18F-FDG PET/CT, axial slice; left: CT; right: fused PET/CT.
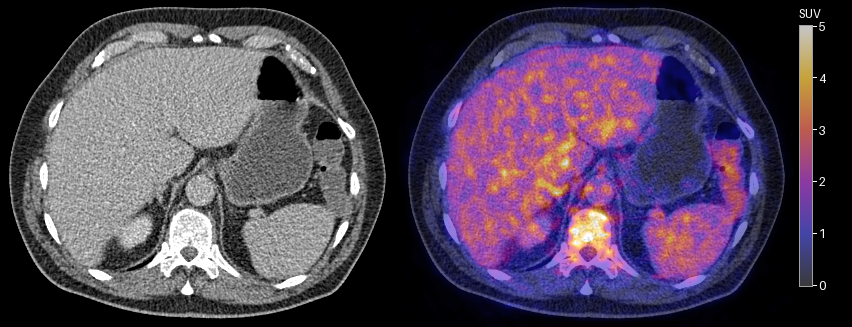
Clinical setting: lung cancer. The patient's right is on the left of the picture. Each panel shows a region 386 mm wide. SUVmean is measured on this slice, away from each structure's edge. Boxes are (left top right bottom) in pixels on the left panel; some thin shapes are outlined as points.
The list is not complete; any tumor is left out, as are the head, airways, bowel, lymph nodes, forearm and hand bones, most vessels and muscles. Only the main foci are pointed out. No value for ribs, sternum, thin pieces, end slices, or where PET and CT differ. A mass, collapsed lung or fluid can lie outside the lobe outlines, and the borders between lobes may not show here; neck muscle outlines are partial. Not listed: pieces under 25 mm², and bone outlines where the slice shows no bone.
The slice passes through the abdomen.
Anatomy and uptake:
- Right adrenal gland: (147 185 166 204)
- Right kidney: (115 214 152 248); SUVmean about 2.3
- Liver: (49 46 263 265); SUVmean about 2.4
- Spleen: (243 203 334 276); SUVmean about 2.4
- Stomach: (218 54 313 205); SUVmean about 0.6
- Aorta: (186 176 214 205); SUVmean about 2.2
- Inferior vena cava: (153 165 177 182); SUVmean about 2.5
- Left deep back muscles: (193 274 263 302); SUVmean about 0.7
- Right deep back muscles: (118 269 182 295); SUVmean about 0.9
- Vertebrae (parts of two levels): (161 210 218 278) and (182 282 192 295); SUVmean about 2.6 outside the focus
- Right ribs: (49 102 62 125) and (40 162 46 187) and (44 214 59 241) and (147 243 168 267) and (89 269 109 279)
- Left ribs: (338 119 354 136) and (352 172 359 193) and (334 222 348 245) and (210 246 239 276) and (277 276 305 287)
A focus of increased uptake lies in the spine, at (171 211 208 246); peak over SUV 5, where the scale ends.